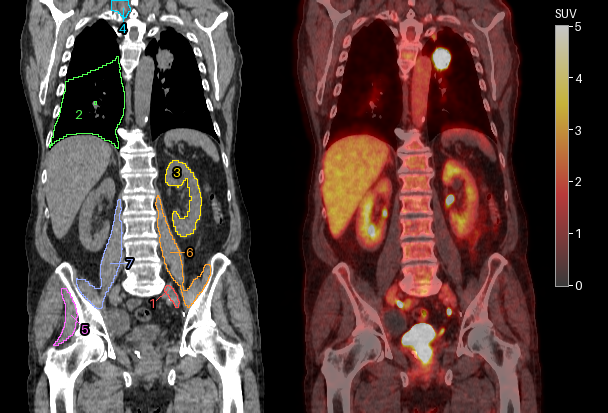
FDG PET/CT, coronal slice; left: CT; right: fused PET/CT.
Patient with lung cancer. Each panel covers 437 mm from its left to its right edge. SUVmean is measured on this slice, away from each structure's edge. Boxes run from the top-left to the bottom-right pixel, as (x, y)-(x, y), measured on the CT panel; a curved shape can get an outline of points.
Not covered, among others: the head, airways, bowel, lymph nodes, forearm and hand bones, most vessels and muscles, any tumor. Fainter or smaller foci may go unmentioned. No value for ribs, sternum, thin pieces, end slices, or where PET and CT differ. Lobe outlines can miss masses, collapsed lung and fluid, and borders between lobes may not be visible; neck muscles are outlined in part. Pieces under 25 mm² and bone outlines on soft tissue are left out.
The plane lies in the back part of the trunk.
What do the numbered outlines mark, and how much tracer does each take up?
1: left iliac vein, mean SUV 1.9
2: lower lobe of the right lung, mean SUV 0.7
3: left kidney, mean SUV 2.5
4: right paraspinal muscles, mean SUV 0.8
5: right gluteus minimus, mean SUV 0.6
6: left iliopsoas muscle, mean SUV 0.6
7: right iliopsoas muscle, mean SUV 0.5
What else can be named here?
Right adrenal: (109, 153)-(115, 164)
Bladder: (127, 329)-(155, 342); peak above the display maximum of SUV 5
Right kidney: (79, 178)-(114, 250); mean SUV 2.5
Liver: (46, 135)-(111, 238); mean SUV 2.9
Lower lobe of the left lung: (145, 32)-(217, 138); mean SUV 0.6
Upper lobe of the left lung: (166, 26)-(172, 31)
Upper lobe of the right lung: (67, 19)-(118, 80); mean SUV 0.5
Spleen: (164, 128)-(218, 161)
Aorta: (134, 54)-(154, 126); mean SUV 1.9
Right iliac vein: (109, 285)-(119, 303); mean SUV 2.1
Left paraspinal muscles: (137, 0)-(158, 18); mean SUV 0.8
Left gluteus medius: (224, 267)-(249, 335); mean SUV 0.7
Right gluteus medius: (34, 274)-(61, 352); mean SUV 0.6
Left gluteus minimus: (211, 283)-(232, 338); mean SUV 0.6
Left iliac bone and acetabulum: outline (217, 253) (221, 253) (226, 257) (228, 264) (217, 279) (210, 297) (209, 315) (214, 326) (212, 329) (198, 329) (192, 335) (188, 335) (186, 343) (194, 351) (194, 356) (191, 354) (180, 356) (181, 339) (187, 313) (207, 284) (211, 275) (211, 260); mean SUV 0.8
Left ischiopubic ramus and ischium: (167, 369)-(174, 384)
Right iliac bone and acetabulum: outline (63, 262) (69, 265) (73, 282) (80, 294) (96, 309) (102, 318) (114, 358) (109, 358) (108, 356) (103, 358) (107, 350) (93, 336) (76, 335) (76, 330) (79, 328) (79, 316) (75, 302) (67, 286) (62, 282) (59, 274) (56, 273) (57, 267); mean SUV 0.9
Right ischiopubic ramus and ischium: (123, 373)-(130, 386)
Sacrum: (125, 285)-(160, 296); mean SUV 2.1
Left femur: (191, 327)-(242, 412); mean SUV 0.3
Right femur: (45, 334)-(103, 412); mean SUV 0.3
Left scapula: outline (221, 12) (226, 12) (226, 17) (210, 33) (215, 56) (215, 73) (218, 86) (218, 97) (216, 99) (213, 51) (207, 33) (200, 29) (195, 21) (197, 21) (198, 24) (203, 26) (204, 28) (208, 28) (213, 24); mean SUV 0.8
Right scapula: outline (38, 0) (52, 0) (52, 3) (54, 5) (54, 6) (56, 7) (57, 9) (58, 9) (59, 11) (61, 11) (62, 12) (68, 12) (69, 11) (72, 11) (72, 13) (71, 15) (70, 15) (69, 17) (67, 18) (65, 18) (64, 20) (62, 21) (61, 24) (59, 25) (59, 27) (58, 28) (58, 31) (56, 33) (56, 39) (55, 40) (55, 48) (54, 49) (54, 53) (53, 54) (53, 61) (50, 67) (50, 71) (48, 74) (47, 87) (45, 90) (45, 96) (44, 97) (44, 101) (43, 103) (40, 103) (40, 98) (39, 97) (39, 93) (40, 92) (40, 84) (42, 82) (44, 77) (46, 75) (46, 72) (48, 69) (48, 65) (49, 64) (49, 58) (51, 55) (51, 51) (54, 45) (54, 40) (56, 38) (56, 23) (53, 18) (53, 16) (51, 13) (51, 11) (48, 5) (47, 4) (42, 3) (41, 1) (38, 1); mean SUV 0.6
Vertebrae (parts of 14 levels): (131, 0)-(136, 6) and (129, 9)-(136, 18) and (114, 12)-(121, 22) and (147, 14)-(154, 22) and (122, 19)-(144, 29) and (122, 28)-(144, 46) and (120, 47)-(140, 64) and (120, 63)-(135, 75) and (118, 130)-(124, 133) and (133, 130)-(138, 133) and (120, 134)-(150, 150) and (122, 153)-(154, 171) and (122, 174)-(155, 192) and (123, 195)-(154, 213) and (123, 218)-(155, 238) and (124, 241)-(158, 263) and (125, 264)-(161, 284); mean SUV 1.9
Right ribs: (100, 12)-(112, 18) and (75, 19)-(86, 29) and (114, 28)-(121, 34) and (66, 37)-(72, 48) and (62, 53)-(69, 62) and (59, 67)-(66, 76) and (56, 84)-(63, 96) and (53, 105)-(58, 117) and (46, 132)-(51, 147) and (42, 170)-(45, 182) and (45, 209)-(48, 217)
Left ribs: (161, 16)-(182, 24) and (148, 28)-(156, 34) and (187, 33)-(196, 41) and (194, 49)-(201, 55) and (198, 63)-(205, 73) and (202, 81)-(208, 90) and (206, 100)-(212, 110) and (214, 123)-(219, 136) and (222, 153)-(227, 166) and (227, 192)-(230, 199)
Increased uptake in or close to the bladder lies at (125, 323)-(157, 363); peak above the display maximum of SUV 5. Increased uptake in or close to the left kidney lies at (169, 195)-(176, 205); peak above the display maximum of SUV 5. On PET there is increased uptake at (89, 206)-(91, 210), (90, 225)-(97, 236) and (106, 211)-(109, 215), in or next to the right kidney (highest among them: peak above the display maximum of SUV 5).
There is a focus of increased uptake in the left lung field, in or next to the lower lobe of the left lung (peak above the display maximum of SUV 5), at (155, 47)-(172, 68).
Further areas of uptake in the abdomen or pelvis: (120, 301)-(125, 307) and (169, 308)-(173, 314); highest among them: peak above the display maximum of SUV 5.